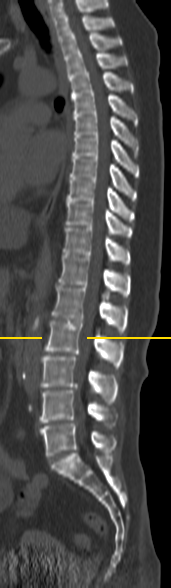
The yellow line on this side view shows where the following axial slice lies.
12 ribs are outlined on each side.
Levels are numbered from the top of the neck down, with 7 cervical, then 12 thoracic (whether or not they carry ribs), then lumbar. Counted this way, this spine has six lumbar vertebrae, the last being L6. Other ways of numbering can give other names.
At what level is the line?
Level: L3.
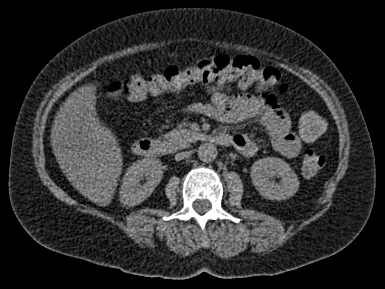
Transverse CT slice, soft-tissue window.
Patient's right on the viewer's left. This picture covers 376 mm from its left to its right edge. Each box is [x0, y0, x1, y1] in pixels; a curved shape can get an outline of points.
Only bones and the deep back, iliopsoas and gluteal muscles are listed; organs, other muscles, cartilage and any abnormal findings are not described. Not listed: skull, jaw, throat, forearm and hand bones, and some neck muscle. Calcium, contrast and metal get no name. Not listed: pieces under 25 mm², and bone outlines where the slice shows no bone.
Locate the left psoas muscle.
At [224, 172, 242, 205].
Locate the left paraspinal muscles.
At [207, 218, 278, 254].
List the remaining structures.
Right paraspinal muscles: [132, 221, 198, 253]
L3: outline 193,169 209,169 217,175 222,184 220,208 238,220 209,217 201,227 194,216 163,219 184,207 184,181
Right psoas muscle: [166, 177, 178, 203]